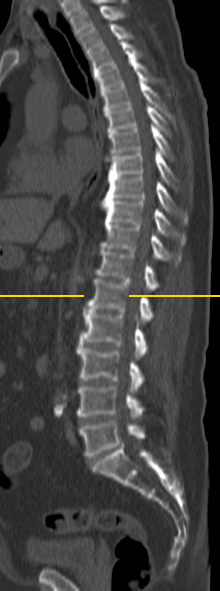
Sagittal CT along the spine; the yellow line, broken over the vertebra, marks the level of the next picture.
The slice is at L1.
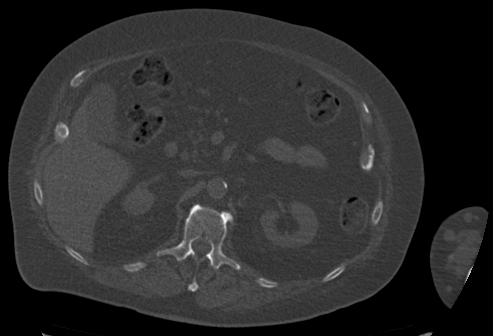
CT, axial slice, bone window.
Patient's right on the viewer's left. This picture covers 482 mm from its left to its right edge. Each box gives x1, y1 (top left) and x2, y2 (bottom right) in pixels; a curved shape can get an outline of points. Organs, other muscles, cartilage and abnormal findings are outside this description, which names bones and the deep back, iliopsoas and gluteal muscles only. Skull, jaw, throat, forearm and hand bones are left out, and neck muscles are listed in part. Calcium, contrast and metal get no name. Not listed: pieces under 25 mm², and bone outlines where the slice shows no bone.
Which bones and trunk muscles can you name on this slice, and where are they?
Structures:
Part of T12: x1=189 y1=282 x2=197 y2=290
L1 vertebra: outline 196,204 228,215 220,250 238,264 238,269 226,263 213,266 205,257 212,245 200,236 191,242 195,255 190,253 178,260 172,253 156,253 181,243 185,219
Left 9th rib: x1=362 y1=151 x2=374 y2=169
Left 10th rib: x1=372 y1=201 x2=381 y2=223
Left 11th rib: x1=324 y1=265 x2=345 y2=280
Left 12th rib: x1=258 y1=278 x2=277 y2=286
Right 9th rib: x1=56 y1=122 x2=67 y2=141
Right 10th rib: x1=35 y1=181 x2=41 y2=203
Right 11th rib: x1=65 y1=245 x2=87 y2=264
Right 12th rib: x1=124 y1=262 x2=143 y2=270
Left deep back muscles: x1=201 y1=270 x2=263 y2=307
Right deep back muscles: x1=112 y1=262 x2=189 y2=293